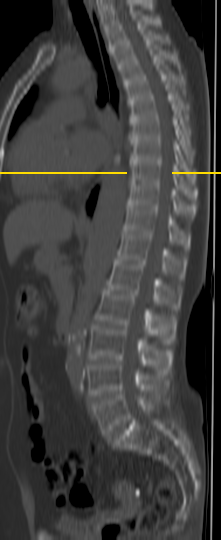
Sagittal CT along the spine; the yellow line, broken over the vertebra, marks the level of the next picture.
The line runs through the body of T9.
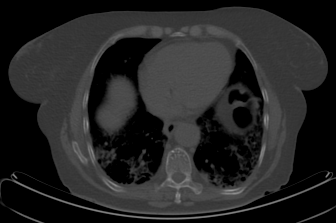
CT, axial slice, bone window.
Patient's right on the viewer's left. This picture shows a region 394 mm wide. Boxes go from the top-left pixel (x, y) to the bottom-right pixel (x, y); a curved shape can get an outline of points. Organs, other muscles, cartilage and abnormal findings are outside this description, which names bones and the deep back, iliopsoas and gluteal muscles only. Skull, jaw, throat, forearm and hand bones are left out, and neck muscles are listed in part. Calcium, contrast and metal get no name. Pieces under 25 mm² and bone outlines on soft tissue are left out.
[{"structure": "part of T8", "location": "(175, 191) to (179, 202)"}, {"structure": "T9", "location": "(155, 148) to (201, 193)"}, {"structure": "left rib 5", "location": "(243, 47) to (256, 69)"}, {"structure": "left rib 6", "location": "(262, 89) to (267, 102)"}, {"structure": "left rib 7", "location": "(264, 114) to (268, 128)"}, {"structure": "left rib 8", "location": "(259, 144) to (265, 165)"}, {"structure": "left rib 9", "location": "(219, 187) to (244, 194)"}, {"structure": "right rib 5", "location": "(91, 46) to (105, 72)"}, {"structure": "right rib 6", "location": "(83, 92) to (87, 108)"}, {"structure": "right rib 7", "location": "(83, 118) to (87, 133)"}, {"structure": "right rib 8", "location": "(88, 144) to (95, 164)"}, {"structure": "right rib 9", "location": "(103, 179) to (125, 191)"}, {"structure": "sternum", "location": "(176, 32) to (181, 35)"}, {"structure": "right scapula", "location": "(73, 142) to (86, 163)"}, {"structure": "left paraspinal muscles", "location": "(182, 190) to (211, 201)"}, {"structure": "right paraspinal muscles", "location": "(139, 188) to (173, 201)"}]